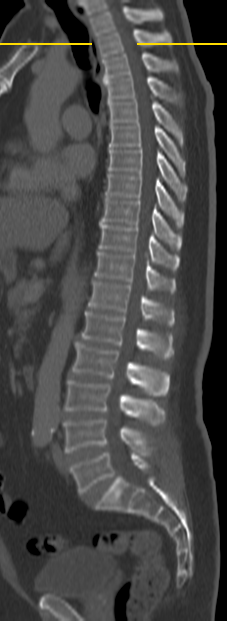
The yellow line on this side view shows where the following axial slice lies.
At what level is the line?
The line runs through the body of T2.
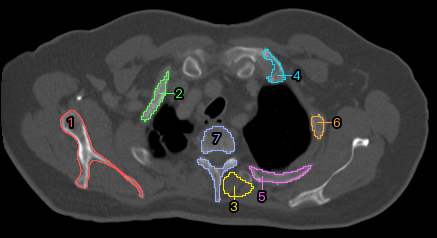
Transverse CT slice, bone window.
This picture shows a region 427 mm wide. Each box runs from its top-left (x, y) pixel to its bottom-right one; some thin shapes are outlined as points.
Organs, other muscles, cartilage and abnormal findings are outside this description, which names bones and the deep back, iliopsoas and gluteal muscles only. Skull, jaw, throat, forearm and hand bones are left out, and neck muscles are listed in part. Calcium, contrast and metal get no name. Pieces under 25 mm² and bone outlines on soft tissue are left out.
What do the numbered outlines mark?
1: right scapula
2: right rib 1
3: left paraspinal muscles
4: left rib 1
5: left rib 3
6: left rib 2
7: T2
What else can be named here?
Part of T3: (238, 171) to (251, 181)
Right rib 2: (132, 148) to (148, 164)
Sternum: (224, 46) to (251, 64) and (191, 49) to (205, 61)
Left clavicle: (236, 61) to (254, 76)
Right clavicle: (181, 55) to (201, 77)
Left scapula: outline (356, 137) (366, 138) (368, 144) (357, 147) (350, 162) (327, 182) (323, 194) (328, 200) (290, 205) (289, 200) (302, 191) (321, 185) (349, 160) (352, 141)
Right paraspinal muscles: (175, 166) to (211, 195)